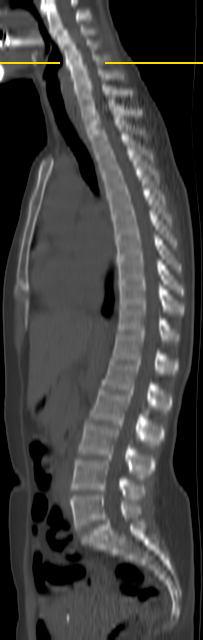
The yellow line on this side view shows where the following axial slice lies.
Level: C5.
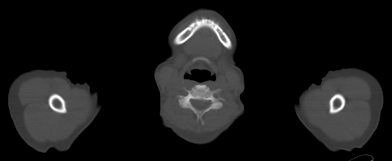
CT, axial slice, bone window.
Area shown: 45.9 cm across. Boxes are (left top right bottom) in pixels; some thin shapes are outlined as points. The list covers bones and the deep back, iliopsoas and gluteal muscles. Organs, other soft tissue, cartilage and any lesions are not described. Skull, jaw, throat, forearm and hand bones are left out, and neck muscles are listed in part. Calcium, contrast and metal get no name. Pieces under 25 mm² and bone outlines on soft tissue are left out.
[{"structure": "part of C4", "location": "(194 85 206 89)"}, {"structure": "C5 vertebra", "location": "outline 183,87 198,91 206,88 211,91 219,89 219,96 224,100 219,101 219,108 211,108 202,114 202,124 192,109 181,107 178,96 188,94"}, {"structure": "left humerus", "location": "(329 93 345 113)"}, {"structure": "right humerus", "location": "(48 93 65 112)"}, {"structure": "left deep back muscles (part)", "location": "(205 114 216 124)"}]